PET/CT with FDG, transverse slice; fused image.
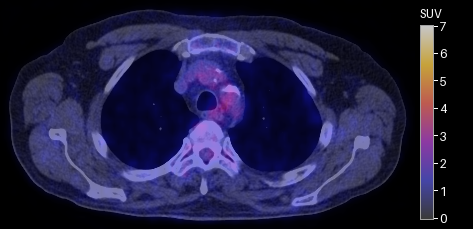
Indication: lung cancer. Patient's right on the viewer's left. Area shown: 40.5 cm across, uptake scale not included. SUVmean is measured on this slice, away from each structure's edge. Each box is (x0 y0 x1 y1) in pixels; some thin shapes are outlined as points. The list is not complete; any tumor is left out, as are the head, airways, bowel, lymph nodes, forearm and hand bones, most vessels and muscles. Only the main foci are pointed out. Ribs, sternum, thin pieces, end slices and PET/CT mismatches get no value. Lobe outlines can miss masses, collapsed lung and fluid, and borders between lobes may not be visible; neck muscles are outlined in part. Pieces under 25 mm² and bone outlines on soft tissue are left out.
Chest.
The upper lobe of the left lung is at (230 60 320 169), mean SUV 0.6. Upper lobe of the right lung (102 52 197 168): mean SUV 0.6. The left paraspinal muscles are at (209 170 241 194), mean SUV 0.9. The right paraspinal muscles are at (169 169 198 191), mean SUV 1.1. Left scapula, outline 357,136 368,137 368,146 355,151 353,159 344,170 319,190 314,203 294,204 295,198 316,190 350,160, mean SUV 1.0. The right scapula is at outline 50,129 65,131 69,158 90,180 101,186 122,189 125,198 89,195 87,180 68,161 63,143 49,136, mean SUV 0.8. The sternum is at (187 33 240 54). Vertebrae (parts of two levels), (190 121 221 139) and (175 143 237 176) and (201 178 206 193), mean SUV 1.6. Right ribs: (104 58 132 92) and (93 135 106 157) and outline 186,138 190,142 190,149 172,170 145,180 133,180 125,176 127,172 155,169 165,164 180,150. The left ribs are at (293 69 314 94) and (319 123 331 146) and (223 138 239 166) and (266 166 314 186).